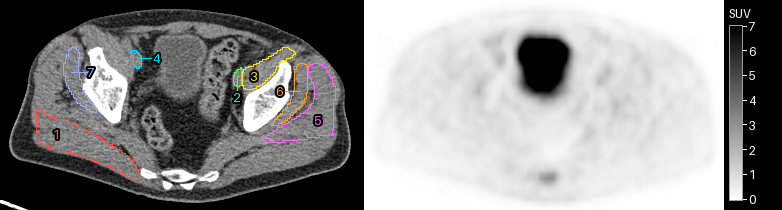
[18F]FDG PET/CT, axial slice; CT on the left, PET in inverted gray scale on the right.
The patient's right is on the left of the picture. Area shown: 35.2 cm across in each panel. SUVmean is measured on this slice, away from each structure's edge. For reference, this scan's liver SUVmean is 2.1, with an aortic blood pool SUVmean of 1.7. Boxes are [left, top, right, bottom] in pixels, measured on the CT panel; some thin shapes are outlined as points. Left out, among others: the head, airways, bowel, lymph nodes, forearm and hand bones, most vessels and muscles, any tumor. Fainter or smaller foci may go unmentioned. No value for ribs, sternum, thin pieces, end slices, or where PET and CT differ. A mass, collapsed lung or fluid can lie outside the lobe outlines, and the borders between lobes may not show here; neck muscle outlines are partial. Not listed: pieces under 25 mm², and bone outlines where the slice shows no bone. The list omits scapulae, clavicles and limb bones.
The slice passes through the pelvis.
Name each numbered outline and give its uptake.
1: right gluteus maximus, SUVmean 0.5
2: left iliac vein
3: left iliopsoas, SUVmean 0.9
4: right iliac vein
5: left gluteus medius, SUVmean 0.6
6: left gluteus minimus, SUVmean 0.7
7: right gluteus minimus, SUVmean 0.8
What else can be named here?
Right iliac artery: [122, 38, 132, 49]
Left gluteus maximus: [220, 135, 330, 183]; SUVmean 0.5
Right gluteus medius: [34, 49, 73, 118]; SUVmean 0.7
Right iliopsoas: [85, 29, 132, 74]; SUVmean 0.7
Left hip bone: [244, 62, 291, 131]; SUVmean 1.1
Right hip bone: [83, 48, 127, 122]; SUVmean 1.1
Sacrum: [161, 171, 217, 188] and [141, 169, 157, 177]; SUVmean 2.2
There is also increased uptake at [153, 35, 206, 96] (peak above SUV 7, the top of the scale).